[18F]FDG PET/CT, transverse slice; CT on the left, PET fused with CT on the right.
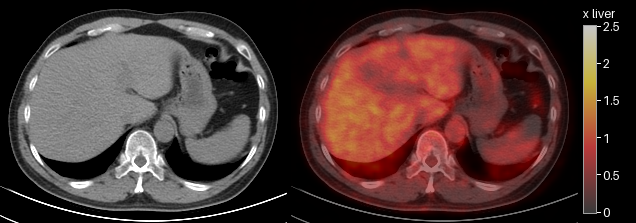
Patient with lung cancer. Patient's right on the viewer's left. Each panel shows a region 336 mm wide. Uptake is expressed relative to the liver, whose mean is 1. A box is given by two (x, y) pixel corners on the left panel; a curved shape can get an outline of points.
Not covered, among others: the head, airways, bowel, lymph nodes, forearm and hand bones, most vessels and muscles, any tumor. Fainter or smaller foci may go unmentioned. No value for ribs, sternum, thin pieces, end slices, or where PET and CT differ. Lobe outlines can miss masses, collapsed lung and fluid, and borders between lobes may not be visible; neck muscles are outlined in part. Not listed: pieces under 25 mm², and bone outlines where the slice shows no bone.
Lower chest and upper abdomen.
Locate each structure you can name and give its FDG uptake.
Anatomy and uptake:
- Liver: (30, 34)-(185, 161); here 1.0 times the whole liver's mean
- Left lower lobe: outline (175, 140) (182, 155) (199, 165) (219, 166) (241, 161) (220, 178) (184, 178) (176, 173) (166, 157)
- Right lower lobe: outline (122, 136) (124, 138) (118, 152) (105, 170) (96, 175) (74, 178) (58, 173) (47, 164) (46, 159) (51, 159) (57, 167) (71, 165) (80, 171) (87, 171) (90, 166) (87, 161) (101, 158) (103, 152)
- Spleen: (185, 115)-(249, 162); mean uptake 0.5 times the liver's
- Stomach: (163, 51)-(216, 135); mean uptake 0.4 times the liver's
- Aorta: (153, 121)-(174, 142); mean uptake 0.7 times the liver's
- Inferior vena cava: (122, 111)-(139, 123)
- Left deep back muscles: (143, 176)-(189, 201); mean uptake 0.3 times the liver's
- Right deep back muscles: (91, 175)-(134, 198); mean uptake 0.4 times the liver's
- Vertebrae (parts of two levels): (115, 130)-(162, 179) and (135, 178)-(141, 191); mean uptake 0.7 times the liver's
- Right ribs: (45, 45)-(57, 57) and (29, 77)-(36, 89) and (25, 106)-(29, 121) and (31, 145)-(42, 164) and (71, 182)-(92, 188)
- Left ribs: (240, 48)-(250, 58) and (257, 76)-(263, 88) and (260, 107)-(264, 121) and (242, 148)-(255, 166) and (157, 156)-(163, 164) and (183, 182)-(208, 190)